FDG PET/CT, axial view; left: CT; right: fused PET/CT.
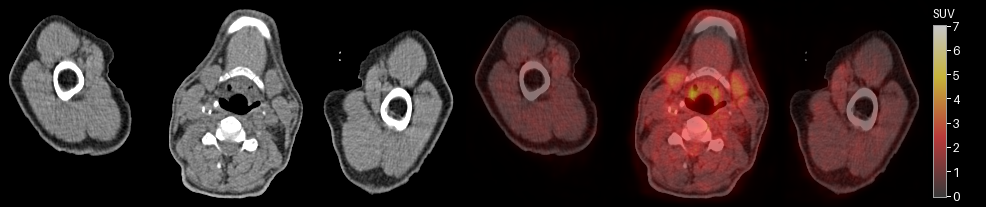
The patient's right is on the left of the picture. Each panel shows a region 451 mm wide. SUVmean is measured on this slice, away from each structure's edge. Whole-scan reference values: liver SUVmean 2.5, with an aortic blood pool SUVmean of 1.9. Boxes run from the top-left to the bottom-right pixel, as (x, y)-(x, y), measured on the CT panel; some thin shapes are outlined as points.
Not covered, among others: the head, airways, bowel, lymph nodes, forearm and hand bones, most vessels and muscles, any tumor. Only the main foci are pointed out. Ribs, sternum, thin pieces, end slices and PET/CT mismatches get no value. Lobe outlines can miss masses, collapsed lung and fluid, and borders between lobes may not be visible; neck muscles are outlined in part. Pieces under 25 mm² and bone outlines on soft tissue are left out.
Level of the middle cervical spine.
The left humerus is at (381, 88)-(410, 131), mean SUV 0.5. Right humerus (54, 60)-(83, 100): mean SUV 0.6. Cervical vertebrae (parts of two levels): (220, 116)-(239, 132) and (217, 130)-(222, 138) and (236, 130)-(244, 141) and (202, 133)-(215, 143) and (243, 139)-(256, 149).
Focal uptake at the level of the middle of the neck, near the midline, in front of the spine, at (223, 88)-(232, 98): SUV up to 4.6 here. Focal uptake at the level of the middle of the neck, left of the midline, in front of the spine, at (247, 89)-(252, 98): SUV up to 4.2 here.